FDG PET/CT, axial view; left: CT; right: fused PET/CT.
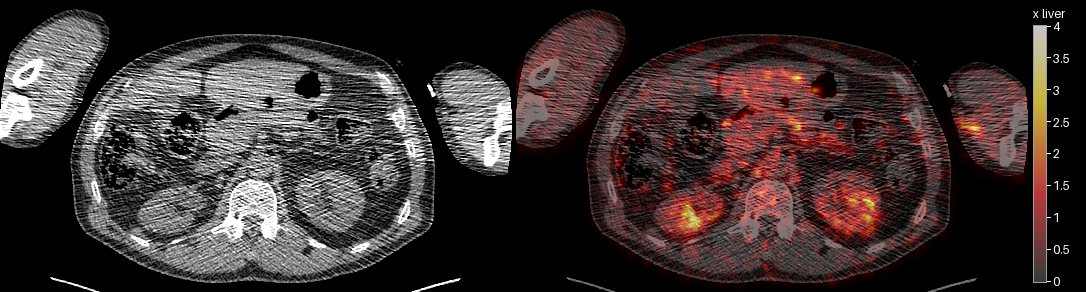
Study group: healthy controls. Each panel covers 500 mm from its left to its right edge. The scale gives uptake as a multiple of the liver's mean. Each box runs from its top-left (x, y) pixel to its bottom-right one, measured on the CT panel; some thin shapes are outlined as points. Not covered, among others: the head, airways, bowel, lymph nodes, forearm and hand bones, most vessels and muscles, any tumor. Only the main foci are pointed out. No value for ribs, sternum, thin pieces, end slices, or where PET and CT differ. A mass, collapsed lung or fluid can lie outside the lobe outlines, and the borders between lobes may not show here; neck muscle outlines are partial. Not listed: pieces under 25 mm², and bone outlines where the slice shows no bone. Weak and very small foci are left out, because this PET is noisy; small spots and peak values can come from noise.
Abdomen.
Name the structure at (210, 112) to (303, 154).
Pancreas, mean uptake 0.9 times the liver's.
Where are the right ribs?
At (94, 122) to (102, 136) and (92, 181) to (100, 202) and (132, 237) to (148, 245).
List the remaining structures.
Vertebra: (212, 180) to (279, 240); mean uptake 0.8 times the liver's
Stomach: (224, 69) to (331, 116); mean uptake 0.5 times the liver's; within 1 cm of its outline or inside it: peak uptake 3.2 times the liver's mean
Left ribs: (392, 110) to (404, 126) and (406, 143) to (414, 156) and (398, 203) to (408, 223) and (309, 240) to (323, 246) and (352, 243) to (367, 253)
Left kidney: (298, 171) to (364, 231); mean uptake 1.2 times the liver's
Right kidney: (138, 186) to (192, 234); mean uptake 1.4 times the liver's
Left deep back muscles: (260, 234) to (333, 271); mean uptake 0.1 times the liver's
Aorta: (247, 151) to (274, 176); mean uptake 0.8 times the liver's
Left humerus: (483, 103) to (511, 165); mean uptake 0.2 times the liver's
Inferior vena cava: (219, 155) to (235, 167)
Left adrenal gland: (287, 148) to (301, 154)
Gallbladder: (158, 94) to (178, 116); mean uptake 0.2 times the liver's
Liver: (204, 59) to (309, 107) and (126, 69) to (201, 110); mean uptake on this slice 0.7 times the whole liver's mean
Right psoas: (217, 200) to (223, 216)
Right deep back muscles: (167, 237) to (247, 269); mean uptake 0.2 times the liver's
Increased uptake in or close to the left kidney lies at (331, 198) to (341, 204), (347, 197) to (358, 210) and (347, 214) to (355, 222); highest among them: peak uptake 3.5 times the liver's mean. Increased uptake in or close to the right kidney lies at (163, 203) to (185, 229) and (193, 212) to (201, 219); highest among them: peak uptake 3.8 times the liver's mean.
Focal uptake in or next to an arm or hand, at (445, 121) to (463, 131): peak uptake 2.8 times the liver's mean.